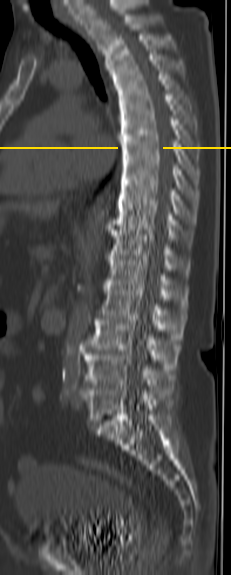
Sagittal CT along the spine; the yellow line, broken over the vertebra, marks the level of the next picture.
The line runs through the body of T8.
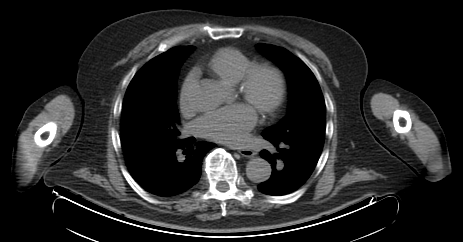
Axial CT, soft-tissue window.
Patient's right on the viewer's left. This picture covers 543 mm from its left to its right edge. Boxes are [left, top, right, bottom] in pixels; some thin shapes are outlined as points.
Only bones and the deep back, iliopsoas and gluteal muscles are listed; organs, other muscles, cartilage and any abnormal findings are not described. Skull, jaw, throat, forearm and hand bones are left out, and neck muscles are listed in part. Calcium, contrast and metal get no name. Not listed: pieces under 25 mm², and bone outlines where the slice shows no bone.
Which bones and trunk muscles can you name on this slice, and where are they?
The part of T7 is at [220, 201, 225, 214]. The T8 vertebra is at [198, 149, 249, 203]. The left 4th rib is at [299, 55, 320, 79]. Left 5th rib: [325, 96, 332, 111]. Left 6th rib: [326, 122, 332, 137]. Left 7th rib: [317, 152, 327, 173]. Left 8th rib: [268, 190, 302, 203]. Right 4th rib at [150, 46, 163, 56]. Right 5th rib at [123, 68, 134, 85]. Right 6th rib: [114, 99, 120, 115]. Right 7th rib at [112, 130, 119, 151]. Right 8th rib at [122, 170, 158, 203]. The sternum is at [209, 28, 242, 39]. The left humerus is at [393, 109, 410, 132]. Right humerus at [35, 122, 56, 145]. The left deep back muscles are at [227, 201, 258, 213]. Right deep back muscles: [181, 200, 218, 214].